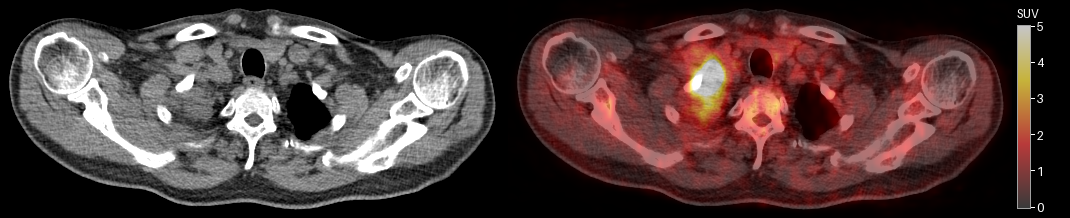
FDG PET/CT, axial slice; left: CT; right: fused PET/CT.
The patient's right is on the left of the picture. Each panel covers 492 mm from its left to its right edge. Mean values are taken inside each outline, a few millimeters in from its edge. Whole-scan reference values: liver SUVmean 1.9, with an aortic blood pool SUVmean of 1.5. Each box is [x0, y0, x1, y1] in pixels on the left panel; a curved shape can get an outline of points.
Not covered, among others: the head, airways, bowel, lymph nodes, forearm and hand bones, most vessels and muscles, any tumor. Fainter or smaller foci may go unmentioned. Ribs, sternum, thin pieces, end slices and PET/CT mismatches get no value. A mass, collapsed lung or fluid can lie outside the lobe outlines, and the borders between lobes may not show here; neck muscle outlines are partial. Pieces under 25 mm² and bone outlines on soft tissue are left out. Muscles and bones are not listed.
The slice passes through the thoracic inlet.
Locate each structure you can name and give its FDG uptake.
[{"structure": "left upper lobe", "location": "[288, 85, 329, 139]", "uptake": "SUVmean about 0.4, well below the liver"}, {"structure": "left thyroid lobe", "location": "[255, 40, 284, 62]", "uptake": "SUVmean about 1.7, similar to the liver"}, {"structure": "right thyroid lobe", "location": "[234, 39, 254, 51]"}]
An area of increased uptake lies in the chest, right of the midline, covering [182, 54, 218, 119]; peak over SUV 5, where the scale ends.